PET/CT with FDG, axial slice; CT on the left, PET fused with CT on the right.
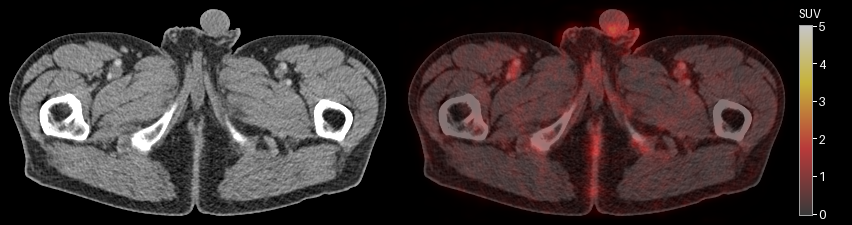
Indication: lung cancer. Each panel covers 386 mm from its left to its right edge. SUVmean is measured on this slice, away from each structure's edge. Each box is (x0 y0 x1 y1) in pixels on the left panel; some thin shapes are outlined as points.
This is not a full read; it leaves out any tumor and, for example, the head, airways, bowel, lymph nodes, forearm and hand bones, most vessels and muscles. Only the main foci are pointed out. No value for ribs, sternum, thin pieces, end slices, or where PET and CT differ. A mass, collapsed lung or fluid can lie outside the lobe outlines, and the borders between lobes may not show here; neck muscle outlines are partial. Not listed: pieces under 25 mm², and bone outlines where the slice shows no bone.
Pelvic level.
Anatomy and uptake:
Left gluteus maximus: (223 145 339 198); SUVmean about 0.3
Right gluteus maximus: (47 145 171 198); SUVmean about 0.3
Left ischium: (226 121 245 143)
Right inferior pubic (ischiopubic) ramus and ischium: outline 175,102 176,107 162,135 149,149 135,147 132,136 159,121; SUVmean about 0.7
Left femur: (314 99 352 141); SUVmean about 0.3
Right femur: (39 94 88 140); SUVmean about 0.3